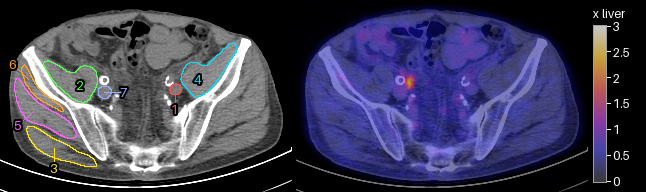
[18F]FDG PET/CT, axial slice; CT on the left, PET fused with CT on the right.
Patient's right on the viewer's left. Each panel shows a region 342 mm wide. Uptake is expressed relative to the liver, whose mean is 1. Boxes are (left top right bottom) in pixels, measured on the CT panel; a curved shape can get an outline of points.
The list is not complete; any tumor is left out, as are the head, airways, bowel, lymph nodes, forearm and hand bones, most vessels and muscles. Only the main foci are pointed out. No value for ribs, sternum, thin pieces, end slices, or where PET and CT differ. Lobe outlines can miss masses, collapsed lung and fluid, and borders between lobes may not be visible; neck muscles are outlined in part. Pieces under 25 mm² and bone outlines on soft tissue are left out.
Pelvic level.
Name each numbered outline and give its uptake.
1: left iliac vein
2: right iliopsoas, mean uptake 0.5 times the liver's
3: right gluteus maximus, mean uptake 0.5 times the liver's
4: left iliopsoas, mean uptake 0.4 times the liver's
5: right gluteus medius, mean uptake 0.5 times the liver's
6: right gluteus minimus
7: right iliac vein
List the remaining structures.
Left iliac artery: (166 75 173 85)
Right iliac artery: (99 76 108 84)
Left gluteus maximus: outline 258,118 263,119 264,130 254,141 206,160 191,162 217,138; mean uptake 0.4 times the liver's
Left gluteus medius: (211 62 264 132); mean uptake 0.4 times the liver's
Left gluteus minimus: outline 247,51 253,53 255,62 245,88 231,101 218,106 219,101 238,82; mean uptake 0.4 times the liver's
Left ilium: outline 242,39 249,40 250,45 244,53 236,84 213,106 197,146 187,158 181,159 180,146 187,120 187,107 221,79; mean uptake 0.5 times the liver's
Right ilium: outline 30,47 33,47 34,54 49,78 62,92 79,103 93,107 93,119 103,139 104,159 99,159 88,149 69,110 38,87 23,56 23,52; mean uptake 0.6 times the liver's
Sacrum: outline 182,110 185,110 186,117 179,157 173,161 172,166 162,166 156,170 133,170 127,165 116,166 113,159 106,154 102,132 95,117 96,111 101,111 114,121 114,136 118,141 148,149 159,147 172,138 173,119; mean uptake 0.4 times the liver's
There is increased uptake outside the named organs at (111 78 115 86) (peak uptake 2.5 times the liver's mean).